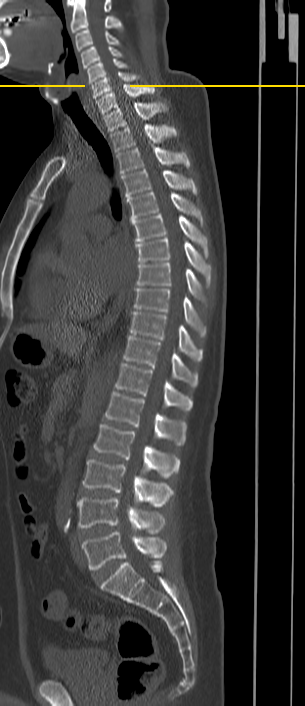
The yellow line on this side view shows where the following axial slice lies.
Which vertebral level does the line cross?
The line crosses the C6 vertebral body.
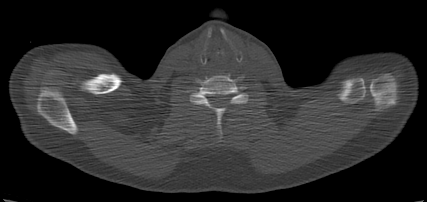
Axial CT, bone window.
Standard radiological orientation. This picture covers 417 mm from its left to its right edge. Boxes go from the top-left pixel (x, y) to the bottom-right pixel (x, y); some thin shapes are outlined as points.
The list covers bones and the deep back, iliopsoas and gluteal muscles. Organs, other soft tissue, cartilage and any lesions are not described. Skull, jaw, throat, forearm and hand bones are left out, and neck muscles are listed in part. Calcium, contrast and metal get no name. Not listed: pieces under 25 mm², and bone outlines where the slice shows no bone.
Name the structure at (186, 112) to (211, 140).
Right paraspinal muscles (part).
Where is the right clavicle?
At (75, 72) to (121, 94).
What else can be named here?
C6: (195, 76) to (246, 95) and (195, 101) to (208, 105) and (233, 101) to (246, 103)
Part of C7: (212, 107) to (226, 134) and (190, 93) to (209, 106) and (232, 93) to (248, 101)
Left scapula: (370, 75) to (396, 111)
Left clavicle: (337, 79) to (365, 101)
Right scapula: (37, 71) to (78, 134)
Left paraspinal muscles (part): (227, 112) to (248, 142)